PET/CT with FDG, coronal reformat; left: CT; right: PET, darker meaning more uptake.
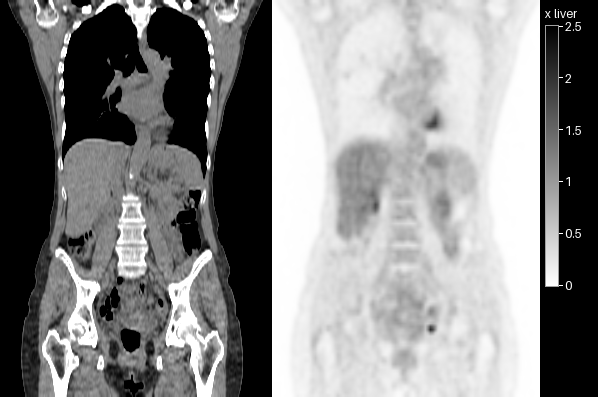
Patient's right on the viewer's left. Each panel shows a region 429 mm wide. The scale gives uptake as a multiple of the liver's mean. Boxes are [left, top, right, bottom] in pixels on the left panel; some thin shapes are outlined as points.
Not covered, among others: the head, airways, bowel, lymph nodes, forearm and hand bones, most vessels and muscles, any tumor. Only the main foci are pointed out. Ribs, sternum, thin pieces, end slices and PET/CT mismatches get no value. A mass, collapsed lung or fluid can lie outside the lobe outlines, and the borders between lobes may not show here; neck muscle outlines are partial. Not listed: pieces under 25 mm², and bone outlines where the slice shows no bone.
The plane lies in the middle of the trunk.
| Structure | Location | Uptake |
|---|---|---|
| left adrenal gland | [147, 169, 151, 180] | - |
| liver | [64, 141, 116, 237] and [124, 147, 127, 158] | here 1.1 times the whole liver's mean |
| left lower lobe | [165, 94, 206, 174] | mean uptake 0.2 times the liver's |
| right lower lobe | [62, 81, 134, 155] | mean uptake 0.2 times the liver's |
| right middle lobe | [99, 81, 107, 87] and [88, 78, 97, 80] | - |
| left upper lobe | [147, 9, 210, 102] | mean uptake 0.2 times the liver's |
| right upper lobe | [64, 3, 136, 83] | mean uptake 0.2 times the liver's |
| pancreas | [151, 184, 180, 196] | - |
| spleen | [172, 147, 202, 187] | mean uptake 0.6 times the liver's |
| stomach | [151, 147, 176, 171] | mean uptake 1.0 times the liver's |
| myocardium | [157, 119, 169, 127] | - |
| left atrium | [122, 88, 158, 118] | mean uptake 0.7 times the liver's |
| aorta | [129, 131, 150, 183] and [145, 50, 158, 62] | mean uptake 0.8 times the liver's |
| left iliac vein | outline 146,256 151,259 151,262 154,263 155,268 161,275 164,287 160,287 160,284 157,283 155,275 146,262 | - |
| right iliac vein | outline 111,259 115,259 112,274 110,275 106,287 103,290 103,281 105,280 106,272 111,265 | - |
| inferior vena cava | [111, 141, 124, 199] | - |
| pulmonary artery | [113, 75, 143, 87] and [152, 66, 164, 77] | - |
| left gluteus medius | [197, 259, 225, 327] | mean uptake 0.3 times the liver's |
| right gluteus medius | [40, 256, 67, 333] | mean uptake 0.3 times the liver's |
| left gluteus minimus | [189, 284, 206, 327] | - |
| right gluteus minimus | outline 70,284 73,284 76,294 73,312 64,327 57,327 66,312 | - |
| left iliopsoas | outline 147,209 151,209 164,243 169,250 172,268 176,269 177,266 185,262 185,259 191,259 191,268 176,283 173,280 169,280 156,265 152,244 149,240 | mean uptake 0.3 times the liver's |
| right iliopsoas | [74, 216, 115, 280] | mean uptake 0.3 times the liver's |
| left ilium and acetabulum | outline 205,250 210,250 211,258 193,278 188,294 189,308 192,315 195,316 196,324 181,324 176,333 183,343 180,343 179,346 169,343 167,346 165,338 173,312 173,303 168,288 170,284 178,284 179,281 184,281 188,277 196,259 | mean uptake 0.4 times the liver's |
| left inferior pubic (ischiopubic) ramus | [155, 356, 162, 368] | - |
| right ilium and acetabulum | outline 56,250 63,250 69,256 71,265 79,278 82,278 83,281 93,281 96,284 96,293 91,300 91,315 96,331 95,346 92,346 91,343 83,343 81,340 83,337 81,328 72,327 69,324 77,305 77,288 69,269 64,265 62,259 56,255 | mean uptake 0.5 times the liver's |
| right ischium | [97, 356, 103, 368] | - |
| sacrum | [119, 269, 143, 277] | - |
| left clavicle | [184, 3, 190, 8] | - |
| right clavicle | [83, 6, 90, 12] | - |
| left femur | [177, 322, 223, 396] | mean uptake 0.2 times the liver's |
| right femur | [42, 322, 83, 396] | mean uptake 0.2 times the liver's |
| left humerus | [215, 0, 237, 24] | mean uptake 0.2 times the liver's |
| right humerus | [34, 0, 58, 27] | mean uptake 0.3 times the liver's |
| vertebrae (parts of 7 levels) | [126, 0, 136, 8] and [141, 0, 151, 8] and [131, 9, 148, 24] and [135, 25, 144, 30] and [124, 194, 137, 199] and [119, 203, 144, 221] and [117, 225, 145, 243] and [116, 247, 147, 265] | mean uptake 0.7 times the liver's |
| right ribs | [97, 0, 118, 12] and [126, 9, 129, 15] and [73, 22, 80, 30] and [64, 34, 69, 43] and [61, 47, 66, 58] and [59, 63, 63, 74] and [60, 81, 63, 90] and [62, 97, 63, 108] and [62, 122, 64, 140] and [58, 156, 61, 168] | - |
| left ribs | [163, 0, 180, 12] and [151, 6, 154, 12] and [198, 22, 204, 27] and [205, 31, 210, 40] and [208, 47, 212, 55] and [210, 59, 214, 71] and [209, 78, 213, 90] and [207, 94, 210, 105] and [205, 122, 208, 137] and [206, 156, 209, 168] | - |